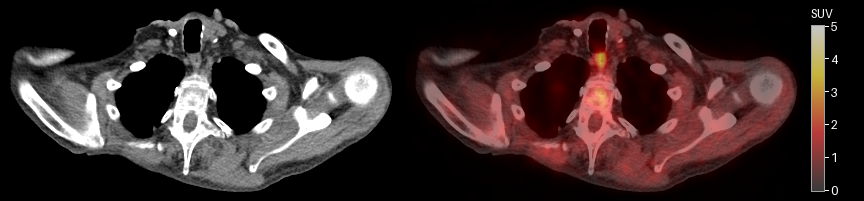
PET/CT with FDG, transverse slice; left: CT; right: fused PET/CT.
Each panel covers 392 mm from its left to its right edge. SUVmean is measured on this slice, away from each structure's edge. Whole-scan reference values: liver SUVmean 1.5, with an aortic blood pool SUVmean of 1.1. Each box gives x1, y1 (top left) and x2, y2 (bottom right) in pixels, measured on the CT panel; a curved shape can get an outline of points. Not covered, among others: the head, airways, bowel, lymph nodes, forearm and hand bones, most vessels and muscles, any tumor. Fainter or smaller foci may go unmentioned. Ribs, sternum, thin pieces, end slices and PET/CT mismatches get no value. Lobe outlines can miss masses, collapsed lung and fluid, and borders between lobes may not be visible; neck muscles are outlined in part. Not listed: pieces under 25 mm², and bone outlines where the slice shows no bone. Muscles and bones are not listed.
The slice passes through the thoracic inlet.
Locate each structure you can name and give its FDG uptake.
The left upper lobe is at x1=213 y1=59 x2=263 y2=130, SUVmean 0.3, well below the liver. Right upper lobe x1=116 y1=56 x2=182 y2=135: SUVmean 0.5, well below the liver. Left thyroid lobe: x1=202 y1=20 x2=213 y2=38.
Focal uptake in the lower neck or upper chest, near the midline, at x1=191 y1=52 x2=198 y2=66: peak SUV 3.5 in this picture.